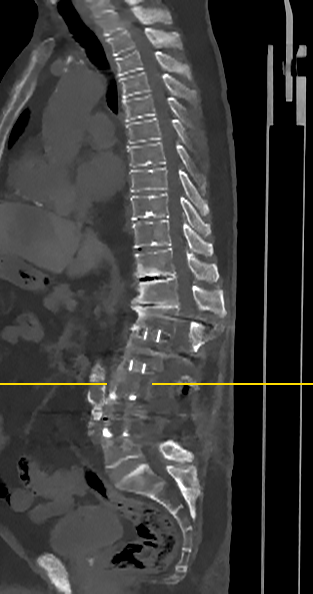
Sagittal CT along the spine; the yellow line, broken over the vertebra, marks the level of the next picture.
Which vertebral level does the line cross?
The line crosses the L3 vertebral body.
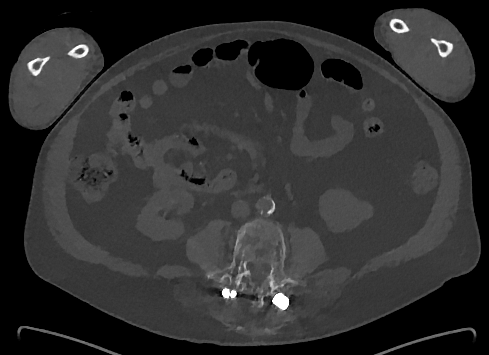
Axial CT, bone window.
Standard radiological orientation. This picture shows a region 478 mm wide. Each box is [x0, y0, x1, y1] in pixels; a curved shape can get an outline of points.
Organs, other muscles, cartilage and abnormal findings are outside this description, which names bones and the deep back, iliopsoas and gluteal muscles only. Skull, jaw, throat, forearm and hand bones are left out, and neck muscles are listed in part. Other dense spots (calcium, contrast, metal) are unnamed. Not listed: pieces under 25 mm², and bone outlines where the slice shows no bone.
The part of L2 is at [262, 285, 272, 294]. L3 vertebra at [210, 221, 307, 286]. Left deep back muscles at [293, 285, 334, 320] and [264, 313, 286, 326]. The right deep back muscles are at [178, 287, 251, 324]. The left psoas is at [289, 227, 322, 275]. Right psoas: [189, 220, 225, 267].